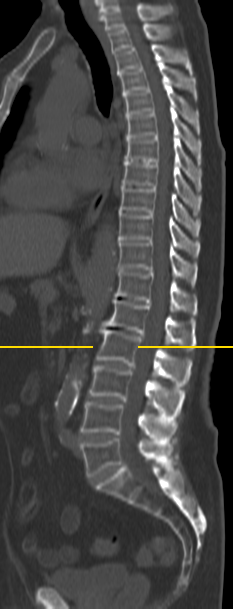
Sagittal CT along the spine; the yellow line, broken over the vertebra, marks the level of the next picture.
The slice is at L2.
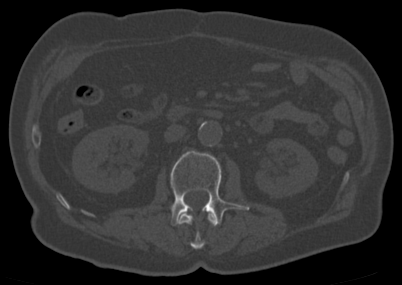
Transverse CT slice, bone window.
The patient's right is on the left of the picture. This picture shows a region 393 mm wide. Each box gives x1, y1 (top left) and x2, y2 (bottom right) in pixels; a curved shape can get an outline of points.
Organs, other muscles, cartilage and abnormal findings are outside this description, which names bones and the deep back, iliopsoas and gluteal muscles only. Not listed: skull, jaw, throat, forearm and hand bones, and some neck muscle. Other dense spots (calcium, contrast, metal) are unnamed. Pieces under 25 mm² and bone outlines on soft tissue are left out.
| Structure | Location |
|---|---|
| part of L1 | x1=191 y1=236 x2=203 y2=247 and x1=181 y1=213 x2=190 y2=222 and x1=208 y1=214 x2=213 y2=222 |
| L2 vertebra | x1=170 y1=151 x2=249 y2=224 |
| left 11th rib | x1=342 y1=171 x2=347 y2=185 |
| right 10th rib | x1=31 y1=125 x2=40 y2=147 |
| right 11th rib | x1=56 y1=193 x2=69 y2=208 |
| right 12th rib | x1=81 y1=209 x2=93 y2=216 |
| left deep back muscles | x1=208 y1=211 x2=280 y2=252 |
| right deep back muscles | x1=110 y1=216 x2=189 y2=253 |
| left psoas | x1=227 y1=160 x2=241 y2=196 |
| right psoas | x1=156 y1=173 x2=167 y2=201 |